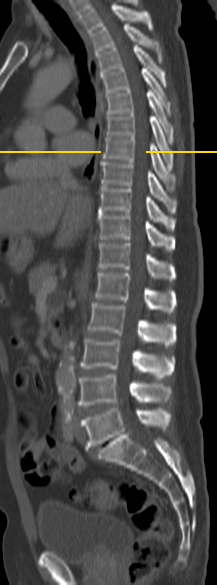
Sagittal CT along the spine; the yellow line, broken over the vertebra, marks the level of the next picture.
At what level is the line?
Level: T8.
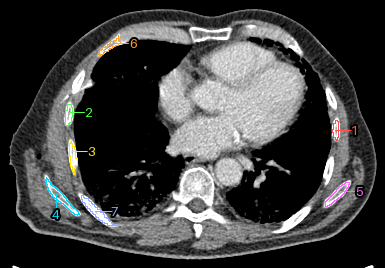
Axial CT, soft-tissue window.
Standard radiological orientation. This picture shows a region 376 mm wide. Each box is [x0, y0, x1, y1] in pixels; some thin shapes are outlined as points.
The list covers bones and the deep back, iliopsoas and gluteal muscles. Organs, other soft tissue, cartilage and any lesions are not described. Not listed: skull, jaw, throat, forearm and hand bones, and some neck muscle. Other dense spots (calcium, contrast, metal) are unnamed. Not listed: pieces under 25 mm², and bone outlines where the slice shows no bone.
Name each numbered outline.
1: left 6th rib
2: right 6th rib
3: right 7th rib
4: right scapula
5: left scapula
6: right 4th rib
7: right 8th rib
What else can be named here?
Part of T7: [195, 224, 201, 234]
T8 vertebra: [179, 167, 214, 205] and outline 181,207 185,207 193,214 201,214 207,209 214,210 216,214 229,221 229,226 227,228 212,217 192,220 185,216 178,216 172,217 166,223 166,218 172,217
Left 4th rib: [289, 40, 302, 54]
Left 5th rib: [326, 89, 335, 108]
Left 7th rib: [324, 158, 332, 183]
Left 8th rib: [273, 207, 308, 233]
Right 5th rib: [73, 72, 83, 89]
Right 9th rib: [163, 194, 176, 212]
Sternum: [189, 27, 231, 41]
Left deep back muscles: [202, 223, 245, 243]
Right deep back muscles: [142, 220, 191, 240]